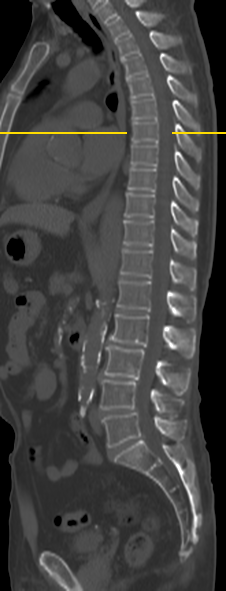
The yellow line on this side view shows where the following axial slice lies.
The slice is at T7.
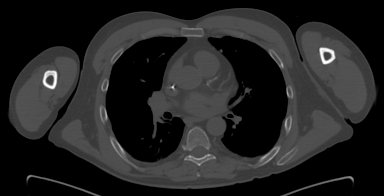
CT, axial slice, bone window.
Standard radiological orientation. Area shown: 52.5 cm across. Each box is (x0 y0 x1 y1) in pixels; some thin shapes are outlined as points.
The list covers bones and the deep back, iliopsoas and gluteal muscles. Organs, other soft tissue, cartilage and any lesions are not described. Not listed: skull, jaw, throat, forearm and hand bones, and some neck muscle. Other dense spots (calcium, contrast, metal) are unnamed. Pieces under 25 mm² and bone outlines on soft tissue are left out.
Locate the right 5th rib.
At (102 79 107 90).
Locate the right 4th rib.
At (110 49 121 63).
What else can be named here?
Right humerus: (42 70 57 89)
Left 7th rib: outline 276,146 279,146 279,148 270,160 256,167 249,165 256,164 261,157 270,152
Left scapula: (278 148 295 164)
T7 vertebra: (186 127 209 150) and (184 154 215 165)
Left 6th rib: (285 116 290 135)
Right 6th rib: (99 106 106 123)
Left 5th rib: (287 86 293 98)
Right 7th rib: outline 110,138 113,138 119,144 128,160 138,168 120,156 111,143
Left humerus: (319 47 335 64)
Left 4th rib: (269 50 283 67)
Left deep back muscles: (203 162 233 175)
Sternum: (181 27 203 36)
Right deep back muscles: (167 162 195 176)